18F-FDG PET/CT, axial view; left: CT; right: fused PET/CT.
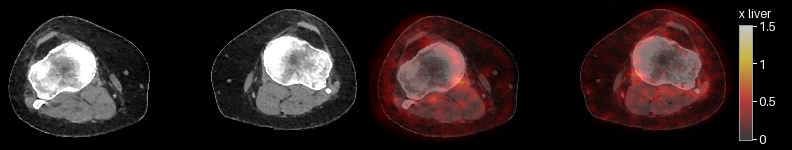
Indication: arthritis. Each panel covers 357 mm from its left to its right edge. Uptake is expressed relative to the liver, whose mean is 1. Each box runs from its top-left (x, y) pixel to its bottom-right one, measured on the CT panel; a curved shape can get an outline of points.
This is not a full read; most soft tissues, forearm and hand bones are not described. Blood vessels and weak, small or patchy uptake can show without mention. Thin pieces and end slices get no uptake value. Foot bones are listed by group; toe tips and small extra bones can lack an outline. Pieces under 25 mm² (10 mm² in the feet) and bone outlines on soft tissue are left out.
Knee region.
Outlined structures:
Left fibula: (325, 86) to (331, 93)
Right fibula: (33, 97) to (47, 108)
Left tibia: (263, 35) to (331, 88); mean uptake 0.1 times the liver's
Right tibia: (28, 42) to (95, 99); mean uptake 0.1 times the liver's